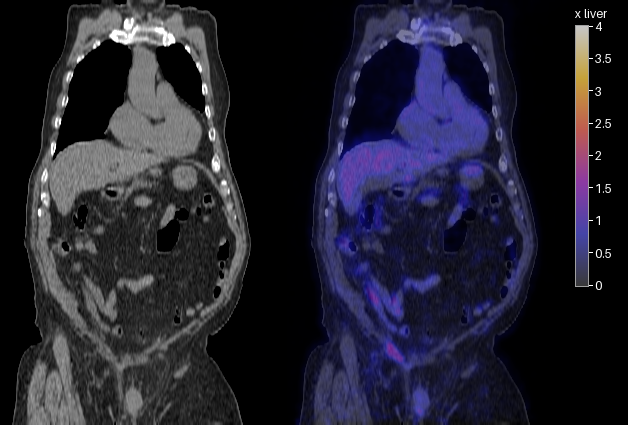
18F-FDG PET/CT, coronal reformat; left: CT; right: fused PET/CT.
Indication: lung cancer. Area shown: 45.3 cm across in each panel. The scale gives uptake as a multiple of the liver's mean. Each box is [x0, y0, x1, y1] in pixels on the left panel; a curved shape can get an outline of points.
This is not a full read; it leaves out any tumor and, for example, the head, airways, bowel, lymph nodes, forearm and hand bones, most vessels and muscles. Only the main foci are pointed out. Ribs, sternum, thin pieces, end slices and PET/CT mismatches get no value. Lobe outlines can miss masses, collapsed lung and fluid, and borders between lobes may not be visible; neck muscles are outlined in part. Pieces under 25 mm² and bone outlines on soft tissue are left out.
The plane lies in the front part of the trunk.
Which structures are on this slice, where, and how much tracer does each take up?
Liver, [49, 141, 162, 215], mean uptake on this slice 0.9 times the whole liver's mean. Right lower lobe: [56, 144, 65, 152]. The right middle lobe is at [58, 94, 119, 143], mean uptake 0.2 times the liver's. The left upper lobe is at [159, 44, 204, 111], mean uptake 0.2 times the liver's. Right upper lobe, [69, 41, 130, 99], mean uptake 0.2 times the liver's. The pancreas is at outline 136,178 143,178 144,181 150,181 151,186 139,186 138,190 132,190 131,193 128,194 125,202 121,202 121,197 126,193 127,187 130,187 132,181 135,181. Stomach [173, 166, 196, 190] and [149, 169, 160, 174] and [116, 187, 122, 193]: mean uptake 0.6 times the liver's. The right atrium is at [110, 103, 150, 149], mean uptake 0.7 times the liver's. Right ventricle, [146, 103, 200, 155], mean uptake 0.7 times the liver's. Aorta [128, 50, 160, 118]: mean uptake 0.8 times the liver's. The pulmonary artery is at [156, 84, 176, 102], mean uptake 0.8 times the liver's. Right clavicle at [124, 19, 133, 30]. Sternum at [129, 25, 164, 43]. Right ribs at [110, 31, 118, 40] and [94, 41, 98, 49] and [78, 56, 82, 61] and [67, 72, 72, 80] and [62, 97, 67, 105] and [56, 119, 60, 127] and [51, 144, 55, 155] and [42, 169, 47, 180] and [41, 194, 44, 199]. Left ribs: [185, 47, 189, 52] and [196, 62, 201, 71] and [202, 84, 206, 93] and [205, 106, 209, 118] and [209, 128, 214, 140] and [212, 156, 219, 171].